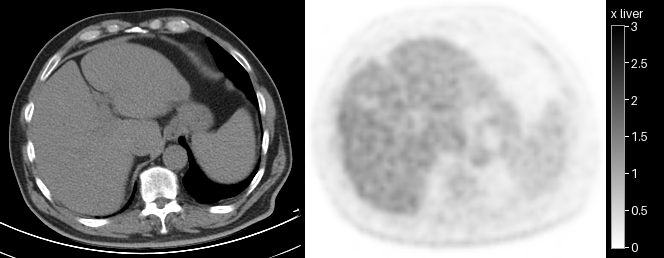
FDG PET/CT, axial slice; CT on the left, PET in inverted gray scale on the right.
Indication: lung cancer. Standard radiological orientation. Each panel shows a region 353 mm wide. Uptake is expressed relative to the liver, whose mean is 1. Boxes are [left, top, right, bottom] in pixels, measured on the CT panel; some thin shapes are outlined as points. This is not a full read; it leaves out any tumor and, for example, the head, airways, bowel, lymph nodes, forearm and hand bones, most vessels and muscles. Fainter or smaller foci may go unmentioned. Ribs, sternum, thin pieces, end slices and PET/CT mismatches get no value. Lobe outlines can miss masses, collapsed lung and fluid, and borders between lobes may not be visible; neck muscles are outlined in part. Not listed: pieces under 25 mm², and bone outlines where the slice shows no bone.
Lower chest and upper abdomen.
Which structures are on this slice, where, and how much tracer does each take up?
Anatomy and uptake:
- Liver: [32, 42, 179, 214] and [182, 88, 188, 94]; mean uptake on this slice 1.0 times the whole liver's mean
- Left lower lobe: [183, 158, 225, 203] and [244, 89, 257, 103] and [231, 167, 257, 197] and [179, 138, 190, 149]; mean uptake 0.3 times the liver's
- Right lower lobe: [123, 194, 133, 210]
- Left upper lobe: outline 208,38 246,71 252,88 243,89 219,68 208,46
- Spleen: [192, 110, 254, 180]; mean uptake 0.6 times the liver's
- Stomach: [173, 76, 211, 137]; mean uptake 0.7 times the liver's
- Aorta: [162, 144, 187, 169]; mean uptake 0.9 times the liver's
- Inferior vena cava: [130, 140, 147, 155]; mean uptake 0.9 times the liver's
- Portal and splenic vein: [102, 102, 110, 114]
- Left deep back muscles: [168, 211, 213, 231]; mean uptake 0.4 times the liver's
- Right deep back muscles: [113, 215, 158, 233]; mean uptake 0.4 times the liver's
- Vertebra: [140, 167, 182, 223]; mean uptake 0.7 times the liver's
- Right ribs: [41, 61, 55, 79] and [25, 103, 32, 121] and [28, 142, 34, 160] and [36, 179, 50, 199] and [80, 219, 109, 226]
- Left ribs: [233, 52, 250, 70] and [257, 93, 264, 114] and [262, 132, 268, 153] and [248, 169, 263, 193] and [209, 206, 231, 212]